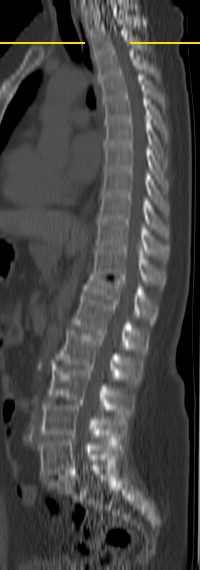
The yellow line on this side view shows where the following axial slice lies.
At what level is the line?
The line runs through the body of T2.
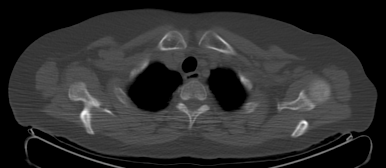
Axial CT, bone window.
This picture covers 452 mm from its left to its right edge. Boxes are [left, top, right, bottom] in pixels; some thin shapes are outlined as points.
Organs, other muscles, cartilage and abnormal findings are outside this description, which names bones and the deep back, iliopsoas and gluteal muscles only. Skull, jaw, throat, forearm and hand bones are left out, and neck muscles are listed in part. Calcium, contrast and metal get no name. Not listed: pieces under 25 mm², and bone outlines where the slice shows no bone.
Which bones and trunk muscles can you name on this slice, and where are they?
Structures:
T2 vertebra: [180, 81, 206, 100] and [177, 106, 207, 127]
Part of T3: [178, 103, 185, 108]
Left clavicle: [201, 33, 236, 55]
Right clavicle: [156, 32, 185, 51]
Left humerus: [305, 78, 330, 106]
Left scapula: [278, 89, 314, 113] and [292, 118, 309, 136]
Right scapula: outline 78,82 85,84 88,91 103,102 101,106 107,105 111,112 93,110 90,121 92,133 86,130 79,118 83,104 72,100 68,94 68,89
Left deep back muscles: [196, 114, 218, 132]
Right deep back muscles: [165, 111, 187, 131]
Right ribs: [131, 60, 147, 77] and [115, 88, 127, 105]
Left ribs: [240, 75, 251, 89] and [244, 102, 255, 112]